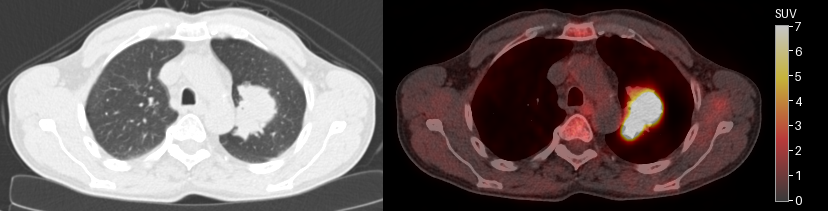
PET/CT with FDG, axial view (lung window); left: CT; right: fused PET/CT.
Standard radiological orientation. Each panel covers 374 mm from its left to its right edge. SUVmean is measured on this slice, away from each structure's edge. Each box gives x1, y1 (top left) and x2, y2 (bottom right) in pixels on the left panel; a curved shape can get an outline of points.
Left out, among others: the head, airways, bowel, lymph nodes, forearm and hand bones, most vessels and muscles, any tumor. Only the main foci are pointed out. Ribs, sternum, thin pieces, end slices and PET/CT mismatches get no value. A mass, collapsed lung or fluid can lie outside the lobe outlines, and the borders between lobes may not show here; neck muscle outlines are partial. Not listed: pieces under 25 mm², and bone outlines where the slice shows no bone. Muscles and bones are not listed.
Thoracic level.
Left lower lobe: x1=227 y1=150 x2=269 y2=163. Left upper lobe x1=211 y1=37 x2=306 y2=158: SUVmean 0.5. The right upper lobe is at x1=85 y1=39 x2=182 y2=160, SUVmean 0.5. The aorta is at x1=183 y1=56 x2=233 y2=132, SUVmean 0.7.
Focal uptake in the left lung field, in or next to the left upper lobe, at x1=232 y1=86 x2=277 y2=142: peak above SUV 7, the top of the scale.